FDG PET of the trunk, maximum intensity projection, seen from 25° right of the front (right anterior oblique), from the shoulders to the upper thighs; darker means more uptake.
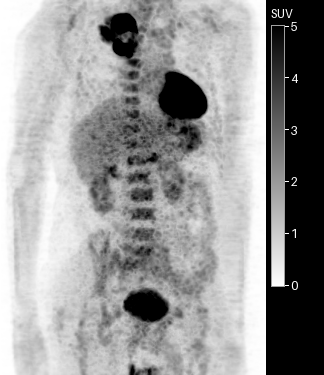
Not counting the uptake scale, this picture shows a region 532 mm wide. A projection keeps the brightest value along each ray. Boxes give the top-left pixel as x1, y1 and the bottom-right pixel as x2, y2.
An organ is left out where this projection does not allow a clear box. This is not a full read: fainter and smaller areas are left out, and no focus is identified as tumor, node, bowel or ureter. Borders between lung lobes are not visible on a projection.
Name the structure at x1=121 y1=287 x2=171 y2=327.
Urinary bladder, peak above SUV 5, the top of the scale.
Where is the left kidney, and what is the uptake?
At x1=152 y1=154 x2=191 y2=209; peak SUV 4.4 in this picture.
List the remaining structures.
Heart: x1=133 y1=67 x2=209 y2=128; peak above SUV 5, the top of the scale
Right kidney: x1=85 y1=159 x2=125 y2=222; peak above SUV 5, the top of the scale
Liver: x1=70 y1=95 x2=197 y2=186; projected value about SUV 2.6
Increased uptake in the chest, right of the midline covers x1=97 y1=11 x2=140 y2=60 (peak above SUV 5, the top of the scale). Focal uptake in the region below the hip bones, near the midline, at x1=129 y1=365 x2=135 y2=374: peak above SUV 5, the top of the scale. There is a focus of increased uptake in the region below the hip bones, near the midline (peak above SUV 5, the top of the scale), at x1=147 y1=368 x2=152 y2=374. Focal uptake in the chest, near the midline, at x1=136 y1=61 x2=144 y2=69: peak SUV 3.9 in this picture.